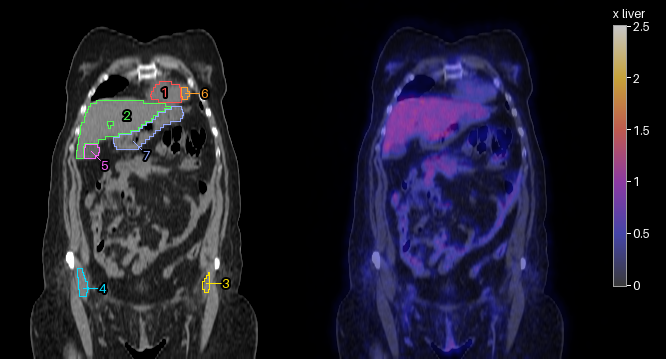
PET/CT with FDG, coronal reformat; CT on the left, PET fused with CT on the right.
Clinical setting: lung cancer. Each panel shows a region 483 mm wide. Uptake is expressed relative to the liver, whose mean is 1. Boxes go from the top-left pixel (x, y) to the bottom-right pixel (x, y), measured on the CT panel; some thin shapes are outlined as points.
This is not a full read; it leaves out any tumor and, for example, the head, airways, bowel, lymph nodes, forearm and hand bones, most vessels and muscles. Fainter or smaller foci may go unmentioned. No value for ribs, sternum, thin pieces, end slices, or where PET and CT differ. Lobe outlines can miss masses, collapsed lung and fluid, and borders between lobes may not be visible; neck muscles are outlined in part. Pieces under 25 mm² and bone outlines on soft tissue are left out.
The plane lies in the front part of the trunk.
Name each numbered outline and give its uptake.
1: right ventricle, mean uptake 0.5 times the liver's
2: liver, mean uptake on this slice 0.9 times the whole liver's mean
3: left iliopsoas
4: right iliopsoas
5: gallbladder, mean uptake 0.6 times the liver's
6: myocardium
7: stomach, mean uptake 0.6 times the liver's
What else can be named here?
Right middle lobe: (92, 78) to (126, 99)
Left ilium: (215, 259) to (218, 267)
Right ilium: (67, 253) to (73, 267)
Sternum: (137, 62) to (156, 80)
Right ribs: (101, 75) to (106, 80) and (89, 87) to (94, 96) and (81, 106) to (84, 111) and (75, 128) to (78, 133)
Left ribs: (188, 78) to (192, 86) and (200, 94) to (204, 102) and (206, 109) to (210, 115) and (212, 128) to (217, 136) and (216, 150) to (219, 155)